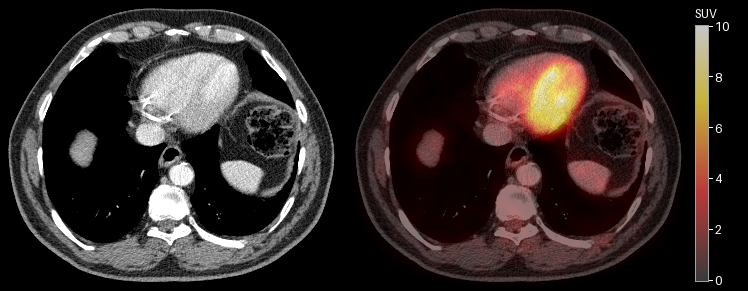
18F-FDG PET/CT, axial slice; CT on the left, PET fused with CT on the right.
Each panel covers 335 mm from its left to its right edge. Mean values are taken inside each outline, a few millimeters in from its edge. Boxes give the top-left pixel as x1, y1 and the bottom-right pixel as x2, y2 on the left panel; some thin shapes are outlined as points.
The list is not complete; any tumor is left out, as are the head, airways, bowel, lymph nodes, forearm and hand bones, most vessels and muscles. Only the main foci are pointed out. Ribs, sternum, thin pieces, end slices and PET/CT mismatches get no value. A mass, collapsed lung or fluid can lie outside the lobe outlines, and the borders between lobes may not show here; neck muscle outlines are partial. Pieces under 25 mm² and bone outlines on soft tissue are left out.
Level of the lung bases and upper abdomen.
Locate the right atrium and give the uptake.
At x1=133 y1=93 x2=167 y2=130; SUVmean about 2.0.
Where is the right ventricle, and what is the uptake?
At x1=147 y1=53 x2=221 y2=114; SUVmean about 3.3.
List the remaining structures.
Liver: x1=71 y1=135 x2=93 y2=163
Myocardium: x1=179 y1=59 x2=240 y2=132; SUVmean about 7.3
Right ribs: x1=70 y1=48 x2=87 y2=69 and x1=39 y1=93 x2=50 y2=120 and x1=37 y1=148 x2=41 y2=174 and x1=53 y1=210 x2=93 y2=249
Right lower lobe: x1=44 y1=96 x2=164 y2=241; SUVmean about 0.4
Right middle lobe: x1=51 y1=45 x2=129 y2=106; SUVmean about 0.2
Left upper lobe: x1=244 y1=50 x2=290 y2=98; SUVmean about 0.3
Left ribs: x1=264 y1=53 x2=286 y2=80 and x1=296 y1=101 x2=306 y2=121 and x1=299 y1=148 x2=304 y2=172 and x1=270 y1=198 x2=293 y2=231 and outline 190,219 206,233 227,241 241,242 243,246 227,246 204,238 190,223
Inferior vena cava: x1=136 y1=124 x2=164 y2=144
Left deep back muscles: x1=176 y1=238 x2=224 y2=264; SUVmean about 0.9
Vertebrae (parts of two levels): x1=148 y1=185 x2=189 y2=220 and x1=174 y1=224 x2=187 y2=231 and x1=148 y1=228 x2=190 y2=244
Right deep back muscles: x1=114 y1=239 x2=166 y2=263; SUVmean about 0.7
Spleen: x1=221 y1=161 x2=263 y2=192; SUVmean about 1.9
Left lower lobe: outline 214,125 218,127 216,150 220,175 228,187 248,198 269,199 277,195 290,180 297,158 295,175 280,209 266,226 252,234 227,235 211,231 202,223 191,203 196,189 196,171 182,144 203,135 and x1=282 y1=96 x2=292 y2=104; SUVmean about 0.5
Aorta: x1=168 y1=164 x2=193 y2=184; SUVmean about 1.4
Left ventricle: x1=211 y1=68 x2=230 y2=95